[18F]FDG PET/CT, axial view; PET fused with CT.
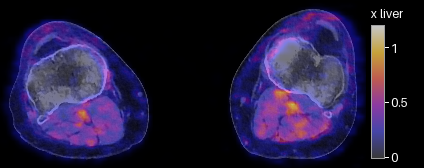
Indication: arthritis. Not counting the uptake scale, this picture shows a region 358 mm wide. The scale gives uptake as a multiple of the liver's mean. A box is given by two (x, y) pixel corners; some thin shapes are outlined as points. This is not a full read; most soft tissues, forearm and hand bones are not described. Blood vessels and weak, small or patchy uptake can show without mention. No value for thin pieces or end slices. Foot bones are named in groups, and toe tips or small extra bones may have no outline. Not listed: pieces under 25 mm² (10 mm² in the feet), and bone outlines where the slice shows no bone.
Level of the knees.
On this slice:
- Left fibula: (324, 110)-(332, 117)
- Right fibula: (36, 113)-(48, 123)
- Left tibia: (265, 35)-(344, 105); mean uptake 0.1 times the liver's
- Right tibia: (26, 44)-(106, 112); mean uptake 0.1 times the liver's